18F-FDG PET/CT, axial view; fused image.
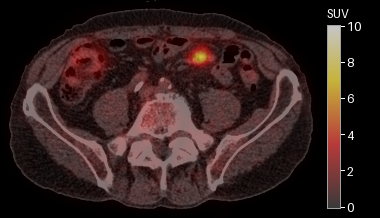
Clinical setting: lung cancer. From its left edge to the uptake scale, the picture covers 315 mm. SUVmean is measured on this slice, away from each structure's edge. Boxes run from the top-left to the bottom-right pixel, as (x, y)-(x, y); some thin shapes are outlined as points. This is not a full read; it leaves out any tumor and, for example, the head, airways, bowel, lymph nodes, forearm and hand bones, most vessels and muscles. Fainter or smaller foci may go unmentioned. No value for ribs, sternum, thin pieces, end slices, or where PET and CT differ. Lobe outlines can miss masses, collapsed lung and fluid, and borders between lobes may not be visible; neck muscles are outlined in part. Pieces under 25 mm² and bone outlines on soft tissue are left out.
The slice passes through the pelvis.
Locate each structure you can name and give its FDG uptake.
Outlined structures:
Left common iliac artery: (159, 78)-(174, 88)
Right iliac artery: (129, 72)-(146, 91)
Left common iliac vein: (154, 86)-(166, 93)
Right common iliac vein: (139, 86)-(151, 97)
Left deep back muscles: (172, 166)-(203, 202); SUVmean 0.7
Right deep back muscles: (116, 166)-(157, 202); SUVmean 0.7
Left gluteus medius: outline (295, 106) (299, 106) (299, 116) (282, 144) (251, 170) (230, 176) (233, 160) (274, 128); SUVmean 0.7
Right gluteus medius: outline (35, 123) (85, 162) (89, 179) (81, 178) (53, 158) (33, 134) (32, 125); SUVmean 0.6
Left psoas: (201, 89)-(237, 128); SUVmean 0.8
Left iliacus: outline (272, 88) (274, 97) (271, 107) (262, 121) (248, 130) (232, 133) (230, 131) (233, 128) (245, 122) (253, 111) (266, 104); SUVmean 0.9
Right psoas: (93, 89)-(128, 131); SUVmean 0.9
Right iliacus: (75, 129)-(91, 136)
Left ilium: outline (284, 68) (297, 78) (300, 99) (282, 119) (232, 157) (223, 172) (222, 182) (210, 190) (206, 169) (215, 158) (219, 143) (226, 135) (245, 134) (263, 121) (275, 102) (276, 75); SUVmean 0.9
Right ilium: outline (35, 83) (45, 85) (52, 111) (64, 128) (103, 149) (112, 174) (108, 191) (99, 187) (86, 160) (71, 145) (24, 113) (27, 91); SUVmean 0.8
Sacrum: (107, 138)-(126, 154) and (195, 134)-(212, 150) and (183, 140)-(194, 147) and (130, 143)-(137, 150); SUVmean 1.2
Vertebra: (129, 95)-(202, 137) and outline (175, 148) (185, 152) (191, 159) (177, 165) (166, 163) (165, 188) (161, 188) (163, 168) (160, 165) (152, 168) (135, 164) (147, 149) (156, 159) (168, 162); SUVmean 1.5
Further areas of uptake in the abdomen or pelvis: (192, 50)-(208, 63); peak SUV 7.2 in this picture.